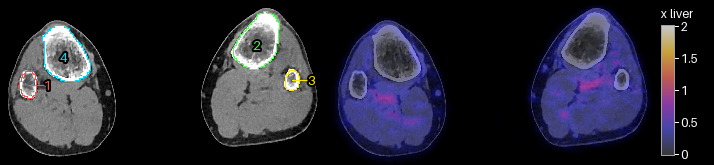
FDG PET/CT, axial view; CT on the left, PET fused with CT on the right.
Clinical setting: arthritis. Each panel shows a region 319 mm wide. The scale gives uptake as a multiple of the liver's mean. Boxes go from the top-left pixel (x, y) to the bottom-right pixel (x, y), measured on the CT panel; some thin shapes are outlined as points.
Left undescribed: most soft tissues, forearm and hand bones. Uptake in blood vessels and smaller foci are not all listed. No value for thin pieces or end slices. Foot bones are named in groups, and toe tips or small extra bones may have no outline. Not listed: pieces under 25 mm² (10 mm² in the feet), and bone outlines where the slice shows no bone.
Lower legs.
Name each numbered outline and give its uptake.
1: right fibula, mean uptake 0.1 times the liver's
2: left tibia, mean uptake 0.1 times the liver's
3: left fibula, mean uptake 0.1 times the liver's
4: right tibia, mean uptake 0.1 times the liver's